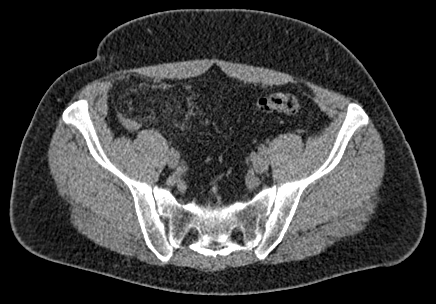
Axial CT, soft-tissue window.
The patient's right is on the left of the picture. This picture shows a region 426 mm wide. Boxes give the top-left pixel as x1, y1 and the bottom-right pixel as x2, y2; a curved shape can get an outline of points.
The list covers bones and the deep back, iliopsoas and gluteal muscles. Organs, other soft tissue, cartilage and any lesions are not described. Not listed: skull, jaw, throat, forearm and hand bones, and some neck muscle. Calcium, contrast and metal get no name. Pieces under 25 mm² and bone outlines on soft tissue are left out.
Pelvic level.
| Structure | Location |
|---|---|
| left ilium | outline 349,104 359,105 368,120 353,131 336,166 303,188 279,243 265,257 258,257 255,250 263,241 277,195 275,190 316,170 326,160 343,133 |
| right ilium | outline 81,99 88,105 86,109 92,126 109,160 151,188 163,235 171,247 168,260 161,260 147,246 133,194 126,182 96,160 83,133 74,124 64,121 64,110 |
| sacrum | x1=155 y1=188 x2=274 y2=257 |
| left deep back muscles | x1=229 y1=253 x2=249 y2=264 |
| right deep back muscles | x1=177 y1=248 x2=209 y2=267 |
| left gluteus maximus | outline 360,210 366,211 365,223 351,234 313,254 291,260 273,258 290,239 319,230 |
| right gluteus maximus | outline 70,207 88,211 113,230 134,239 148,251 148,260 140,260 84,234 70,221 |
| left gluteus medius | x1=292 y1=133 x2=382 y2=230 |
| right gluteus medius | x1=47 y1=136 x2=137 y2=230 |
| left gluteus minimus | outline 355,136 359,136 359,144 353,160 348,166 332,175 340,164 347,145 |
| right gluteus minimus | outline 70,128 80,134 89,155 114,180 89,169 80,160 |
| left iliopsoas | x1=266 y1=113 x2=345 y2=181 |
| right iliopsoas | x1=95 y1=121 x2=168 y2=181 |